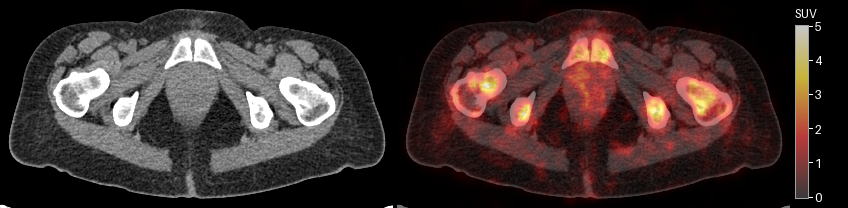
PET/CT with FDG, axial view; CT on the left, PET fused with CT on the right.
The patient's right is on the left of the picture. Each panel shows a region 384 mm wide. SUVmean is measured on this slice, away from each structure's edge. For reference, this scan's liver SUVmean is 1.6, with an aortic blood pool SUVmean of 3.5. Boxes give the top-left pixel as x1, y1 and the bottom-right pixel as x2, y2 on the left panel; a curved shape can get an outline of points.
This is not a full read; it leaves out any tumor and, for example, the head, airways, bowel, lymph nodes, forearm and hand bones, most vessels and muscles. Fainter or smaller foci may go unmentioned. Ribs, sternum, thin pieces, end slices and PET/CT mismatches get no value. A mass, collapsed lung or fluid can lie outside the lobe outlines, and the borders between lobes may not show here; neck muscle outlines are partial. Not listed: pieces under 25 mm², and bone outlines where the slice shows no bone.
Pelvic level.
Left gluteus maximus, x1=213 y1=129 x2=319 y2=172, SUVmean 0.7. Right gluteus maximus x1=62 y1=118 x2=169 y2=169: SUVmean 0.6. The left iliopsoas is at x1=277 y1=53 x2=301 y2=72, SUVmean 0.5. Right iliopsoas, x1=93 y1=46 x2=118 y2=66, SUVmean 0.8. The left hip bone is at x1=246 y1=92 x2=272 y2=128 and x1=194 y1=38 x2=221 y2=69, SUVmean 3.0. The right hip bone is at x1=114 y1=92 x2=138 y2=125 and x1=165 y1=38 x2=190 y2=68, SUVmean 2.5. Left femur x1=279 y1=76 x2=334 y2=126: SUVmean 2.3. The right femur is at x1=54 y1=68 x2=109 y2=117, SUVmean 2.0.